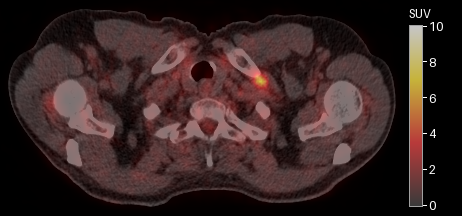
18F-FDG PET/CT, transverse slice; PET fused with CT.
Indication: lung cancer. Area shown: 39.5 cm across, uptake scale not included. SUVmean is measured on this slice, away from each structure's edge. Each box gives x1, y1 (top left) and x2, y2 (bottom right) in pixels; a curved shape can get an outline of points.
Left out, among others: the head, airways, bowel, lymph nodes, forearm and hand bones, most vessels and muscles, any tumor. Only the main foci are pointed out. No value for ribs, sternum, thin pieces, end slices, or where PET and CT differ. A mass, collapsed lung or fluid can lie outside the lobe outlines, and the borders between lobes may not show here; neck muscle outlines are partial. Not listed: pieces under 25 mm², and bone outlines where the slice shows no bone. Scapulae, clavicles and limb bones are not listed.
The slice passes through the thoracic inlet.
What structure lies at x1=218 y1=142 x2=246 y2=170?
Left deep back muscles, SUVmean 0.9.
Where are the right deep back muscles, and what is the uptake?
At x1=172 y1=142 x2=204 y2=166; SUVmean 1.0.
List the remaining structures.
Left ribs: x1=257 y1=102 x2=268 y2=117 and outline 227,110 242,122 260,129 265,133 265,137 251,138 246,135 238,126 228,120
Right ribs: x1=144 y1=104 x2=160 y2=118 and x1=156 y1=122 x2=180 y2=137
Vertebrae (parts of two levels): x1=191 y1=98 x2=225 y2=117 and x1=215 y1=116 x2=243 y2=141 and x1=171 y1=121 x2=202 y2=143 and x1=206 y1=152 x2=211 y2=165; SUVmean 1.3
Right upper lobe: x1=164 y1=104 x2=175 y2=116
There is a focus of increased uptake in the lower neck or upper chest, left of the midline (peak SUV 7.1 in this picture), at x1=252 y1=71 x2=268 y2=89.